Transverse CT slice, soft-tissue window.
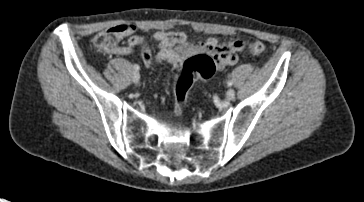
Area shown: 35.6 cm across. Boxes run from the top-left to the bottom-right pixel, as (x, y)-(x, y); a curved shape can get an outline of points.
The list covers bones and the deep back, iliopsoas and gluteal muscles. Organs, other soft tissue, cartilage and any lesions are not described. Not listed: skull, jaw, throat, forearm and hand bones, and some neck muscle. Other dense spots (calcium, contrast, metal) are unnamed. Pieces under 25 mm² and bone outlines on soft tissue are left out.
Pelvis.
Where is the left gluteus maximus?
Outline (311, 118) (315, 118) (315, 123) (306, 137) (268, 152) (230, 174) (221, 175) (222, 170) (248, 148).
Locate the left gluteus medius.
Outline (305, 59) (310, 59) (320, 73) (318, 114) (306, 120) (282, 124) (263, 137) (250, 141) (254, 128) (268, 111) (301, 84).
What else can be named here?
Sacrum: (122, 105)-(229, 181)
Right ilium: outline (62, 24) (66, 24) (76, 58) (87, 77) (97, 87) (120, 99) (123, 155) (111, 144) (93, 96) (68, 69) (64, 45) (54, 32)
Right deep back muscles: (141, 168)-(164, 180)
Right gluteus minimus: outline (56, 42) (67, 69) (86, 92) (73, 86) (57, 70) (53, 61) (53, 45)
Left ilium: outline (285, 51) (289, 51) (289, 60) (283, 86) (261, 110) (238, 151) (222, 163) (234, 108) (267, 83)
Right gluteus medius: outline (42, 59) (47, 59) (67, 83) (95, 107) (103, 127) (101, 132) (47, 100) (37, 74)
Right iliopsoas: (77, 51)-(133, 92)
Right gluteus maximus: outline (51, 113) (67, 116) (109, 145) (123, 158) (130, 172) (122, 171) (62, 134) (51, 121)
Left iliopsoas: outline (282, 44) (286, 44) (286, 50) (260, 89) (249, 97) (242, 97) (231, 81) (234, 68) (241, 65) (258, 68)
Left gluteus minimus: outline (296, 56) (304, 58) (298, 83) (283, 100) (268, 106) (287, 81) (291, 59)